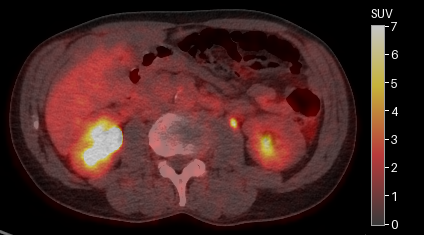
[18F]FDG PET/CT, axial view; fused image.
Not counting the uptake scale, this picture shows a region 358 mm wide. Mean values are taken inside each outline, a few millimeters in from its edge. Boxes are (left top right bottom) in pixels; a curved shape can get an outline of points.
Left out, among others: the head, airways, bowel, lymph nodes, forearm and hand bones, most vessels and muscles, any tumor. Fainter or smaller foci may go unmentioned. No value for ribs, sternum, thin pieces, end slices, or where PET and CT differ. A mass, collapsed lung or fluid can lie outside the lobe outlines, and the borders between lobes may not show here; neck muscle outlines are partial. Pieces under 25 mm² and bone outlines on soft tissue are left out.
Abdominal level.
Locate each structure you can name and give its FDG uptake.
Gallbladder (121 45 140 67): SUVmean about 1.6. Left kidney: (243 114 305 168). Right kidney, (72 111 119 173), over SUV 7, where the scale ends. The liver is at (46 26 165 155) and (172 29 194 39), SUVmean about 1.9. The pancreas is at (141 74 174 101), SUVmean about 1.4. Stomach (150 43 189 70): SUVmean about 0.9. The aorta is at (173 88 194 108), SUVmean about 1.8. Inferior vena cava at (146 103 166 116). The left deep back muscles are at (189 172 252 215), SUVmean about 0.7. Right deep back muscles, (109 177 174 213), SUVmean about 0.7. The left psoas is at (210 117 242 163), SUVmean about 0.6 outside the focus. The right psoas is at (121 120 148 167), SUVmean about 0.7. The vertebrae (parts of two levels) are at (149 114 181 156) and (195 160 205 174) and outline 191,163 197,166 200,173 190,176 185,182 185,200 180,205 177,187 169,177 161,174 160,169 167,166 176,175 180,175, SUVmean about 1.3.
Increased uptake in or close to the left kidney lies at (261 136 273 155); peak SUV 6.5 in this picture. On PET there is increased uptake at (78 119 122 168), in or next to the right kidney (peak over SUV 7, where the scale ends).
There is a focus of increased uptake over the left psoas (peak SUV 6.5 in this picture), at (231 119 236 127).